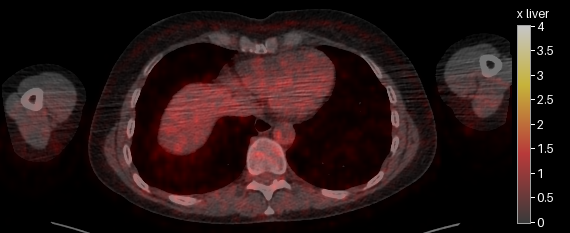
18F-FDG PET/CT, axial slice; PET fused with CT.
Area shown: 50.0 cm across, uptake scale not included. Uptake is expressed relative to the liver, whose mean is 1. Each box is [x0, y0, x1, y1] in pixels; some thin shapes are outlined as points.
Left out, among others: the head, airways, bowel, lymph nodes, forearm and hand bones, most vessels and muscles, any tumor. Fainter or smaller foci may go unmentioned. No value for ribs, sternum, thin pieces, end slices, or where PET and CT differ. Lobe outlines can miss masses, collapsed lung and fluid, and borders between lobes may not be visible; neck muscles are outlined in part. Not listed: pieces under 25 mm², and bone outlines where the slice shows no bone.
Lower chest and upper abdomen.
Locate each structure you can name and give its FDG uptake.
Anatomy and uptake:
- Liver: [172, 104, 203, 141]
- Left lower lobe: [287, 61, 390, 189]; mean uptake 0.2 times the liver's
- Right lower lobe: [132, 73, 255, 193]; mean uptake 0.3 times the liver's
- Right middle lobe: [150, 44, 232, 83]; mean uptake 0.1 times the liver's
- Left upper lobe: [324, 48, 363, 81]
- Myocardium: outline 308,51 325,52 333,60 336,66 333,88 314,113 302,117 283,116 272,108 269,101 272,89 284,71
- Right atrium: [228, 78, 239, 88]
- Left ventricle: [281, 57, 328, 108]; mean uptake 0.7 times the liver's
- Right ventricle: [238, 51, 307, 96]; mean uptake 0.6 times the liver's
- Aorta: [273, 122, 295, 146]; mean uptake 0.8 times the liver's
- Inferior vena cava: [224, 99, 257, 116]; mean uptake 0.9 times the liver's
- Left deep back muscles: [274, 189, 323, 211]; mean uptake 0.4 times the liver's
- Right deep back muscles: [211, 191, 263, 213]; mean uptake 0.4 times the liver's
- Left humerus: [479, 54, 501, 76]; mean uptake 0.0 times the liver's
- Right humerus: [21, 88, 42, 110]; mean uptake 0.3 times the liver's
- Sternum: [249, 44, 266, 52]
- Vertebrae (parts of two levels): [248, 138, 285, 173] and outline 275,180 277,182 283,180 290,185 290,188 275,188 268,199 262,191 256,188 248,188 249,183 252,182 270,186 274,184 and [264, 208, 273, 213]; mean uptake 0.8 times the liver's
- Right ribs: [144, 55, 160, 74] and [132, 89, 139, 107] and [127, 118, 134, 136] and [124, 145, 131, 164] and [134, 174, 148, 191] and [169, 195, 200, 204]
- Left ribs: [361, 55, 380, 76] and [386, 86, 396, 102] and [391, 111, 397, 125] and [391, 137, 397, 151] and [365, 172, 382, 188] and [322, 189, 347, 198]